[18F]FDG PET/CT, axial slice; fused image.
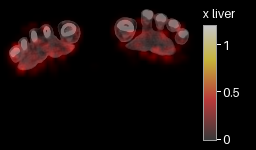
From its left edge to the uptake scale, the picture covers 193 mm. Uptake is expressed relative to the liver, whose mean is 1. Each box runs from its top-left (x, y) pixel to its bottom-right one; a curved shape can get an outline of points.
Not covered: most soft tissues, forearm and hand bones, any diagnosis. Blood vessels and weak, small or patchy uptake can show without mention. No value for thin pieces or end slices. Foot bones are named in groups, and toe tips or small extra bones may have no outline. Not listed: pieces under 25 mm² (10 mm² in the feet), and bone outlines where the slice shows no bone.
The slice passes through the ankles or feet.
Left toe bones: (118, 20) to (133, 32) and (143, 11) to (151, 19) and (156, 14) to (164, 23) and (169, 20) to (177, 27) and (180, 31) to (185, 36). Right toe bones: (61, 23) to (75, 36) and (12, 40) to (26, 55) and (44, 26) to (49, 37) and (31, 31) to (36, 41).